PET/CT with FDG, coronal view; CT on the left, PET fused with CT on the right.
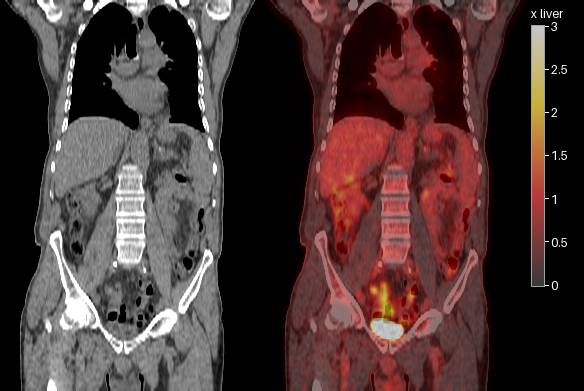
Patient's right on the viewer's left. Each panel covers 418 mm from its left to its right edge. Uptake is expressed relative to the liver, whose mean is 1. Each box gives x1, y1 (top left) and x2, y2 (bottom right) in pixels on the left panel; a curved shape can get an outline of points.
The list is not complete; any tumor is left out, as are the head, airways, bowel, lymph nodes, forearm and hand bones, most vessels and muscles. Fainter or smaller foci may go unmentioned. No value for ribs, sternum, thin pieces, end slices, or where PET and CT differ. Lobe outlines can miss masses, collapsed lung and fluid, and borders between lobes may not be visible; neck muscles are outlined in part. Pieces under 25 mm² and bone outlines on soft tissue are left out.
The plane lies in the middle of the trunk.
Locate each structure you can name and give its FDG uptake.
The left adrenal gland is at x1=153 y1=150 x2=157 y2=159. The right adrenal gland is at x1=110 y1=150 x2=119 y2=168. Urinary bladder, x1=107 y1=325 x2=137 y2=337, peak above 3 times the liver's mean, the top of the scale. Right kidney: x1=80 y1=185 x2=99 y2=215. The liver is at x1=56 y1=119 x2=124 y2=199, mean uptake on this slice 1.0 times the whole liver's mean. Left lower lobe at x1=194 y1=125 x2=204 y2=130 and x1=170 y1=119 x2=173 y2=121. Right lower lobe, x1=70 y1=97 x2=137 y2=127, mean uptake 0.4 times the liver's. Right middle lobe x1=70 y1=72 x2=116 y2=108: mean uptake 0.3 times the liver's. The left upper lobe is at x1=148 y1=6 x2=201 y2=124, mean uptake 0.3 times the liver's. Right upper lobe, x1=74 y1=3 x2=130 y2=74, mean uptake 0.2 times the liver's. Pancreas: x1=160 y1=153 x2=166 y2=159. Spleen, x1=184 y1=128 x2=211 y2=193, mean uptake 0.8 times the liver's. Stomach, x1=157 y1=125 x2=176 y2=143, mean uptake 0.8 times the liver's. Myocardium at x1=163 y1=109 x2=165 y2=118. The left atrium is at x1=122 y1=78 x2=161 y2=112, mean uptake 0.7 times the liver's. Aorta, x1=130 y1=131 x2=147 y2=165 and x1=139 y1=31 x2=155 y2=46, mean uptake 0.8 times the liver's. Left iliac artery at x1=139 y1=266 x2=147 y2=274. Left external iliac artery at x1=159 y1=297 x2=162 y2=306. The right iliac artery is at x1=108 y1=263 x2=116 y2=274. The right external iliac artery is at x1=92 y1=291 x2=95 y2=293. The left external iliac or femoral vein is at x1=155 y1=303 x2=162 y2=312. The left iliac vein is at x1=139 y1=260 x2=146 y2=268. The right external iliac vein is at x1=92 y1=294 x2=99 y2=302. Right iliac vein at x1=109 y1=256 x2=116 y2=268. The inferior vena cava is at x1=118 y1=128 x2=127 y2=146. The pulmonary artery is at x1=117 y1=63 x2=137 y2=74 and x1=143 y1=53 x2=156 y2=65, mean uptake 0.7 times the liver's. The left gluteus medius is at x1=207 y1=278 x2=213 y2=309. The right gluteus medius is at x1=28 y1=250 x2=51 y2=318, mean uptake 0.3 times the liver's. The left gluteus minimus is at x1=194 y1=275 x2=209 y2=315, mean uptake 0.2 times the liver's. Right gluteus minimus x1=48 y1=256 x2=61 y2=309: mean uptake 0.3 times the liver's. Left iliopsoas outline 147,197 149,197 168,253 172,287 174,288 178,282 184,282 185,278 190,278 197,269 189,287 179,297 175,309 167,309 164,306 161,291 150,268 147,252 147,210 145,205 and x1=175 y1=325 x2=193 y2=349: mean uptake 0.3 times the liver's. The right iliopsoas is at x1=67 y1=197 x2=113 y2=296 and x1=59 y1=335 x2=73 y2=352, mean uptake 0.4 times the liver's. Left acetabulum and pubic bone outline 165,310 171,310 172,313 175,313 174,321 169,331 166,331 165,334 158,334 157,337 145,337 136,346 133,346 129,352 125,352 124,341 132,341 138,335 142,335 148,325 151,324 152,319 158,316 159,313 164,313: mean uptake 0.6 times the liver's. Left ilium outline 205,250 209,250 211,253 212,262 204,269 197,293 188,303 187,309 184,312 179,312 180,300 198,274: mean uptake 0.5 times the liver's. The right hip bone is at outline 54,231 60,231 61,252 70,274 75,278 76,284 82,293 92,303 104,331 116,338 117,341 121,341 120,352 114,349 100,327 88,327 87,324 84,324 83,316 76,309 67,306 65,302 66,291 62,284 59,263 50,243 50,238, mean uptake 0.6 times the liver's. Left clavicle at x1=180 y1=0 x2=187 y2=5. Right clavicle: x1=84 y1=0 x2=91 y2=8. Right femur x1=59 y1=307 x2=86 y2=331 and x1=47 y1=375 x2=56 y2=390 and x1=45 y1=322 x2=51 y2=334: mean uptake 0.3 times the liver's. Left humerus, x1=206 y1=0 x2=231 y2=21, mean uptake 0.3 times the liver's. Right humerus: x1=37 y1=0 x2=61 y2=21. The vertebrae (parts of 7 levels) are at x1=127 y1=0 x2=146 y2=8 and x1=133 y1=9 x2=140 y2=15 and x1=123 y1=166 x2=135 y2=168 and x1=116 y1=175 x2=143 y2=193 and x1=116 y1=197 x2=144 y2=215 and x1=117 y1=219 x2=144 y2=237 and x1=117 y1=241 x2=143 y2=262, mean uptake 0.8 times the liver's. Right ribs at x1=94 y1=0 x2=110 y2=15 and x1=79 y1=25 x2=84 y2=33 and x1=71 y1=44 x2=75 y2=52 and x1=70 y1=59 x2=73 y2=68 and x1=67 y1=72 x2=71 y2=80 and x1=67 y1=88 x2=71 y2=96 and x1=65 y1=100 x2=69 y2=112 and x1=62 y1=119 x2=66 y2=130 and x1=56 y1=141 x2=59 y2=149 and x1=51 y1=163 x2=53 y2=171 and x1=50 y1=191 x2=52 y2=196. Left ribs at x1=164 y1=0 x2=175 y2=8 and x1=188 y1=19 x2=194 y2=30 and x1=196 y1=41 x2=200 y2=49 and x1=198 y1=56 x2=201 y2=65 and x1=198 y1=72 x2=201 y2=80 and x1=198 y1=84 x2=203 y2=96 and x1=199 y1=100 x2=204 y2=112 and x1=203 y1=119 x2=208 y2=130 and x1=208 y1=138 x2=212 y2=149 and x1=213 y1=166 x2=215 y2=174 and x1=213 y1=200 x2=215 y2=205.